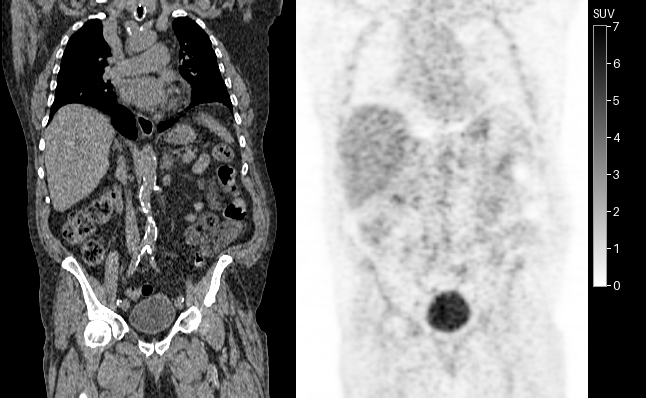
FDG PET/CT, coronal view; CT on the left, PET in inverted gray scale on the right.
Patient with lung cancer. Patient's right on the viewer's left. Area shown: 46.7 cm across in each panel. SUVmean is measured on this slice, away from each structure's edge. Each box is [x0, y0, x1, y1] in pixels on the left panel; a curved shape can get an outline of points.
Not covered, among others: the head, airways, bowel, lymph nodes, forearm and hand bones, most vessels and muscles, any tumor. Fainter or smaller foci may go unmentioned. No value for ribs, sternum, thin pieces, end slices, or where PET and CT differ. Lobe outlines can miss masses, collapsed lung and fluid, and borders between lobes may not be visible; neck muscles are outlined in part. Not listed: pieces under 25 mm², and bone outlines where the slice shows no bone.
The plane lies in the middle of the trunk.
Left adrenal gland at [162, 150, 175, 168]. Right adrenal gland: [112, 139, 120, 151]. Urinary bladder [130, 295, 174, 333]: peak above SUV 7, the top of the scale. The liver is at [44, 103, 114, 211], SUVmean 2.4. Left lower lobe [188, 84, 231, 110] and [158, 120, 176, 130]: SUVmean 0.5, well below the liver. Right lower lobe [49, 79, 114, 117] and [111, 107, 136, 138]: SUVmean 0.5, well below the liver. Right middle lobe, [57, 71, 111, 91], SUVmean 0.6, well below the liver. Left upper lobe [172, 17, 224, 89]: SUVmean 0.6, well below the liver. Right upper lobe [58, 19, 110, 74]: SUVmean 0.5, well below the liver. The pancreas is at [178, 148, 194, 162], SUVmean 1.8, below the liver. The spleen is at outline 199,115 210,116 228,133 232,139 231,142 205,127 199,121. Stomach [166, 124, 194, 144]: SUVmean 2.4, similar to the liver. Left thyroid lobe [144, 0, 154, 12]: SUVmean 1.7, below the liver. Right thyroid lobe, [127, 0, 137, 10], SUVmean 1.4, below the liver. Myocardium at [166, 90, 179, 110]. Left atrium, [120, 75, 167, 108], SUVmean 1.9, below the liver. Aorta, [139, 146, 156, 243] and [130, 28, 156, 52], SUVmean 2.0, below the liver. Left common iliac artery at [147, 242, 153, 252]. Left iliac artery at [149, 257, 155, 267] and [178, 295, 183, 301]. Right iliac artery outline 140,242 146,242 146,249 140,255 132,273 128,275 127,270 130,266 131,257: SUVmean 2.0, below the liver. Right external iliac artery at [117, 300, 120, 305]. Left external iliac or femoral vein at [175, 298, 182, 309]. Right iliac vein at [120, 298, 128, 311]. The right common iliac vein is at [129, 248, 133, 252]. Inferior vena cava [125, 191, 138, 247] and [117, 156, 126, 185]: SUVmean 1.8, below the liver. Pulmonary artery [115, 45, 167, 74]: SUVmean 1.7, below the liver. The right gluteus medius is at [53, 280, 70, 333], SUVmean 0.9. The left gluteus minimus is at [219, 274, 229, 305], SUVmean 0.8. The right gluteus minimus is at [68, 272, 83, 320], SUVmean 0.9. Left iliopsoas [186, 263, 215, 305] and [206, 321, 224, 348]: SUVmean 0.9. Right iliopsoas, [82, 253, 116, 309] and [86, 353, 97, 369], SUVmean 0.8. The left hip bone is at outline 191,306 194,306 199,312 199,320 195,328 190,331 178,329 172,334 163,354 158,354 155,348 156,342 160,342 170,333 180,314, SUVmean 1.6. Left ilium, outline 221,255 229,255 230,262 223,268 219,276 217,290 214,293 212,303 206,305 204,303 206,293 210,290 211,282 216,273 216,265, SUVmean 1.8. Right ilium and acetabulum, outline 68,255 76,261 97,301 107,310 119,315 127,325 127,333 119,339 115,339 112,335 110,326 109,329 102,322 92,322 89,318 81,283 69,269 62,266 65,257, SUVmean 1.6. The right hip bone is at [138, 340, 152, 356], SUVmean 1.3. The right clavicle is at [96, 0, 104, 1]. Left femur: [204, 323, 207, 328]. Right femur [84, 321, 110, 346] and [79, 392, 86, 397]: SUVmean 1.1. The right ribs are at [88, 13, 104, 18] and [73, 23, 81, 29] and [61, 36, 67, 44] and [56, 49, 62, 57] and [53, 66, 58, 72] and [51, 81, 55, 89] and [48, 96, 52, 106] and [42, 116, 48, 127] and [39, 139, 43, 149] and [38, 167, 42, 177] and [46, 197, 48, 202]. Left ribs: [172, 9, 185, 16] and [196, 19, 204, 27] and [210, 36, 216, 44] and [215, 49, 221, 57] and [219, 64, 223, 72] and [225, 79, 230, 87] and [230, 96, 236, 106] and [235, 115, 240, 123] and [239, 137, 244, 145] and [241, 163, 246, 174].